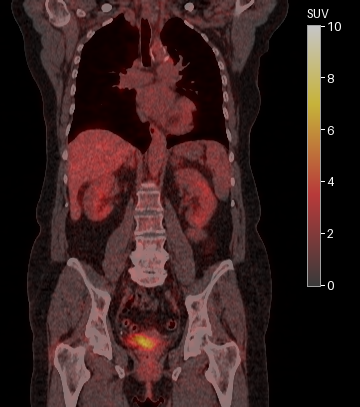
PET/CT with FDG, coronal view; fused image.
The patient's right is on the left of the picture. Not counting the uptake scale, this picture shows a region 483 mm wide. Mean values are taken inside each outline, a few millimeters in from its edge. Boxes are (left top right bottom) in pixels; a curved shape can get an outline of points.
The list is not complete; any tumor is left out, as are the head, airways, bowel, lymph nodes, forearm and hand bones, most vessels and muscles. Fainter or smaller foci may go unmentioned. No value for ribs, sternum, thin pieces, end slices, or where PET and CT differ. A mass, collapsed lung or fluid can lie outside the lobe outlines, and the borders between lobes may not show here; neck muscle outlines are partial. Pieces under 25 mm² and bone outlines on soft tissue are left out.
The plane lies in the middle of the trunk.
Left adrenal gland: (170 156 179 166). Right adrenal gland: (124 156 133 168). Urinary bladder at (138 338 141 342). Left kidney, (175 169 215 228), SUVmean about 2.3, similar to the liver. Right kidney (84 173 114 220): SUVmean about 2.4, similar to the liver. Liver (67 129 134 220): SUVmean about 2.5. Left lower lobe (166 107 228 147): SUVmean about 0.4, well below the liver. The right lower lobe is at (68 92 149 151), SUVmean about 0.5, well below the liver. Right middle lobe, (75 83 129 98), SUVmean about 0.5, well below the liver. The left upper lobe is at (161 19 222 112), SUVmean about 0.5, well below the liver. The right upper lobe is at (76 15 137 85), SUVmean about 0.5, well below the liver. Spleen (201 141 228 200): SUVmean about 1.6, below the liver. Stomach (174 141 202 158): SUVmean about 1.5, below the liver. The left thyroid lobe is at (151 11 156 22). The myocardium is at (170 99 193 132), SUVmean about 2.1, below the liver. Left atrium (137 84 173 115): SUVmean about 1.7, below the liver. The aorta is at (147 131 165 177) and (152 47 165 59), SUVmean about 1.9, below the liver. Inferior vena cava at (140 116 146 123). Pulmonary artery (124 71 151 85) and (157 64 172 76): SUVmean about 1.6, below the liver. The left gluteus medius is at (215 270 242 338), SUVmean about 0.8. Right gluteus medius (48 266 82 346): SUVmean about 0.7. The left gluteus minimus is at (207 294 225 338), SUVmean about 0.9. The right gluteus minimus is at outline 86,294 89,300 89,312 85,327 78,337 72,338 69,342 64,342 65,339 72,335 81,318, SUVmean about 1.0. Left iliopsoas outline 166,201 170,204 179,225 179,230 190,249 193,263 193,280 196,281 205,270 211,268 210,277 207,279 205,286 198,292 188,292 185,283 177,275 172,265 171,251 168,245 168,229 164,224: SUVmean about 0.8. Right iliopsoas outline 129,201 132,203 130,208 132,212 132,235 130,236 132,243 130,244 126,262 119,270 118,275 111,279 108,290 103,290 98,288 88,277 84,271 84,264 91,266 100,276 106,275 105,266 103,265 106,249 112,234 121,222: SUVmean about 0.9. Left ilium and acetabulum outline 227,259 231,261 232,269 227,269 215,281 207,294 207,322 210,324 211,333 210,335 198,337 196,344 200,347 200,352 195,355 189,355 184,359 183,349 189,325 189,315 185,305 186,296 201,293 210,282 217,266: SUVmean about 1.0. Left ischium at (171 368 179 380). The right ilium and acetabulum are at outline 70,257 76,259 80,264 91,284 100,291 105,291 109,296 104,315 111,349 111,357 109,359 102,353 95,352 92,341 86,335 86,323 91,310 91,296 80,274 71,265 68,265 67,261, SUVmean about 1.0. The right ischium is at (116 366 123 378). Sacrum (131 270 165 286): SUVmean about 1.3. Left clavicle at (185 2 192 10). The right clavicle is at (101 4 110 12). Left femur, (193 332 239 406), SUVmean about 0.9. Right femur, (54 336 95 406), SUVmean about 0.8. The left humerus is at (235 0 253 14), SUVmean about 0.9. Right humerus, (45 0 69 27), SUVmean about 0.8. The right scapula is at (77 9 83 16). Vertebrae (parts of five levels), (142 182 153 185) and (135 191 162 209) and (134 214 163 233) and (131 236 167 254) and (131 255 167 273), SUVmean about 1.3. Right ribs: (102 19 111 25) and (86 32 93 38) and (77 45 82 52) and (74 56 79 63) and (72 69 76 78) and (70 84 74 95) and (70 105 74 113) and (65 124 69 136) and (62 150 66 158) and (64 174 66 181). The left ribs are at (184 21 192 29) and (201 34 207 42) and (213 49 217 55) and (218 62 223 68) and (222 77 226 85) and (223 92 226 102) and (223 109 226 119) and (226 129 230 140) and (229 152 232 160) and (230 178 233 185) and (231 201 233 205).
On PET there is increased uptake at (131 336 154 348), in or next to the urinary bladder (peak SUV 6.7 in this picture).